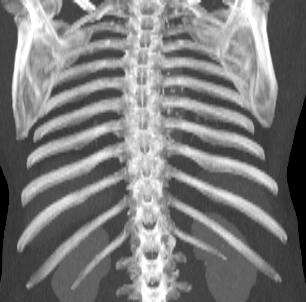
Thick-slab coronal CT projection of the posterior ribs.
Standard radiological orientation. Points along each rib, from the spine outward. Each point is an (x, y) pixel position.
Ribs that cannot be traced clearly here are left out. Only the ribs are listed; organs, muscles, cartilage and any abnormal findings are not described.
Right 1st rib: (117, 2) (97, 17)
Left 1st rib: (175, 3) (196, 6)
Right 2nd rib: (118, 13) (76, 24)
Left 2nd rib: (176, 12)
Right 3rd rib: (117, 26) (96, 29)
Left 3rd rib: (175, 29)
Right 4th rib: (116, 43) (94, 46)
Left 4th rib: (174, 45) (194, 46)
Right 5th rib: (113, 63) (93, 66) (71, 73)
Left 5th rib: (172, 62) (193, 63) (213, 69)
Right 6th rib: (112, 83) (91, 86) (71, 95)
Left 6th rib: (171, 80) (191, 83) (212, 89)
Right 7th rib: (113, 104) (92, 110) (72, 118)
Left 7th rib: (171, 102) (192, 105) (213, 112)
Right 8th rib: (114, 126) (93, 133) (73, 142)
Left 8th rib: (172, 123) (193, 128) (214, 137)
Right 9th rib: (115, 150) (95, 159) (75, 169)
Left 9th rib: (173, 147) (195, 155) (216, 163)
Right 10th rib: (117, 177) (97, 186) (77, 197)
Left 10th rib: (175, 173) (197, 184) (218, 194)
Right 11th rib: (119, 206) (99, 220) (79, 235)
Left 11th rib: (177, 204) (199, 216) (221, 230)
Right 12th rib: (121, 237) (102, 254) (82, 274)
Left 12th rib: (179, 233) (201, 243) (222, 256)